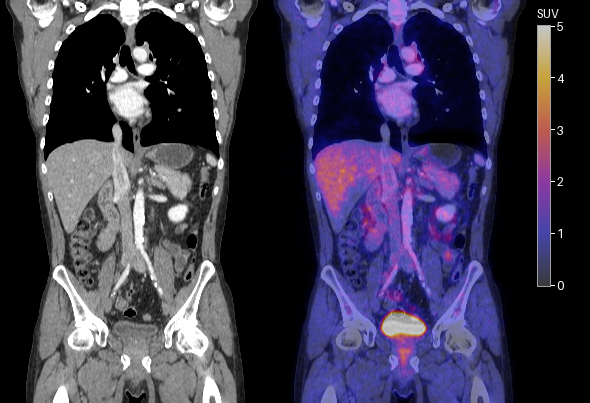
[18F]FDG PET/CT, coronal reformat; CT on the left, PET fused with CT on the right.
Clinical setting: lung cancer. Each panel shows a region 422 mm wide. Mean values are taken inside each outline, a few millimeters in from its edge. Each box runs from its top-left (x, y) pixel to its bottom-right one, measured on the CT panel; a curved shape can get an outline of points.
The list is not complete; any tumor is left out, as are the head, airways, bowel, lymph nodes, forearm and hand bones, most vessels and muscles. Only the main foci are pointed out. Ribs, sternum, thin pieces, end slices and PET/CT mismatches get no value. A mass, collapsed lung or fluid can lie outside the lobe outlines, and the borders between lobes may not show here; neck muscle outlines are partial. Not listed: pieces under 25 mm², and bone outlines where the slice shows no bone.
The plane lies in the middle of the trunk.
The left adrenal gland is at (151, 176) to (164, 188). The urinary bladder is at (113, 321) to (157, 336), peak above SUV 5, the top of the scale. The left kidney is at (167, 204) to (187, 220), SUVmean 2.0. Liver (46, 141) to (112, 231) and (120, 148) to (130, 166): SUVmean 2.0. The left lower lobe is at (141, 67) to (217, 155), SUVmean 0.2. Right lower lobe, (45, 49) to (114, 158) and (120, 122) to (132, 151), SUVmean 0.3. The right middle lobe is at (101, 79) to (105, 87). Left upper lobe, (136, 13) to (205, 98), SUVmean 0.3. Right upper lobe, (59, 15) to (123, 78), SUVmean 0.4. The pancreas is at (155, 167) to (190, 194), SUVmean 1.7. Spleen, (206, 154) to (215, 166), SUVmean 1.3. Stomach (144, 142) to (192, 170): SUVmean 0.8. Left atrium (110, 82) to (143, 117): SUVmean 1.6. Aorta (133, 189) to (143, 245) and (133, 47) to (146, 61): SUVmean 1.6. The left iliac artery is at outline (141, 246) (143, 246) (147, 258) (152, 264) (155, 280) (161, 289) (162, 297) (158, 293) (155, 281) (148, 271) (148, 266) (139, 250). Right iliac artery: outline (128, 262) (129, 269) (127, 275) (119, 283) (118, 288) (111, 295) (111, 292) (118, 279) (122, 275) (122, 272). The left common iliac vein is at (132, 253) to (144, 271). Left iliac vein at (162, 302) to (168, 314). Right iliac vein: (104, 298) to (112, 312). The right common iliac vein is at (122, 253) to (129, 265). The inferior vena cava is at (111, 124) to (133, 248), SUVmean 1.6. Portal and splenic vein at (161, 176) to (166, 181) and (89, 174) to (91, 177). The pulmonary artery is at (110, 69) to (126, 81) and (139, 64) to (154, 76), SUVmean 1.6. Left gluteus medius, (208, 276) to (227, 333), SUVmean 0.9. Right gluteus medius (40, 291) to (58, 342): SUVmean 0.9. Left gluteus minimus, (199, 287) to (215, 335), SUVmean 0.8. Right gluteus minimus, (59, 287) to (70, 327), SUVmean 0.8. The left iliopsoas is at (155, 247) to (199, 314) and (195, 360) to (202, 368), SUVmean 0.9. The right iliopsoas is at outline (108, 257) (111, 257) (113, 261) (112, 278) (107, 295) (103, 300) (102, 312) (100, 316) (94, 316) (78, 292) (73, 288) (70, 274) (87, 291) (94, 291) (98, 286) (101, 268) and (68, 354) to (81, 368), SUVmean 0.8. The left ilium and acetabulum are at outline (203, 261) (211, 262) (213, 273) (205, 281) (199, 292) (194, 317) (196, 323) (194, 327) (183, 327) (179, 331) (178, 329) (173, 331) (170, 336) (170, 346) (167, 348) (163, 340) (167, 322) (186, 303) (186, 300) (194, 290), SUVmean 1.0. Left pubic bone: (141, 356) to (150, 372). The right ilium and acetabulum are at outline (59, 264) (63, 266) (72, 288) (89, 312) (105, 324) (107, 342) (103, 346) (100, 346) (95, 340) (94, 331) (76, 327) (69, 294) (53, 276) (53, 272), SUVmean 0.9. Right pubic bone at (120, 354) to (129, 368). Left clavicle: (175, 4) to (182, 10). The right clavicle is at (75, 2) to (85, 10). Left femur (176, 328) to (207, 357) and (202, 375) to (220, 402): SUVmean 0.4. Right femur, (68, 328) to (92, 350) and (53, 386) to (68, 402), SUVmean 0.4. Left humerus, (203, 0) to (232, 20), SUVmean 0.7. The right humerus is at (27, 0) to (56, 18), SUVmean 0.3. Left scapula: (210, 19) to (218, 23) and (192, 0) to (197, 6). Right scapula at (38, 17) to (52, 27). Vertebrae (parts of three levels) (123, 0) to (135, 1) and (120, 2) to (138, 16) and (122, 17) to (135, 23): SUVmean 1.5. Right ribs at (104, 4) to (116, 8) and (84, 7) to (102, 20) and (66, 24) to (74, 33) and (55, 41) to (60, 50) and (48, 60) to (53, 68) and (47, 79) to (51, 87) and (45, 96) to (50, 104) and (43, 114) to (47, 125) and (40, 139) to (44, 149) and (42, 165) to (45, 173) and (48, 191) to (52, 200). The left ribs are at outline (150, 0) (151, 2) (158, 4) (160, 7) (166, 7) (172, 11) (175, 15) (174, 18) (172, 16) (171, 18) (170, 16) (167, 16) (158, 6) (148, 6) (147, 8) (143, 8) (143, 4) (146, 4) and (186, 24) to (193, 31) and (198, 37) to (203, 46) and (204, 54) to (210, 63) and (208, 71) to (213, 80) and (211, 90) to (215, 98) and (214, 109) to (217, 119) and (216, 131) to (219, 143) and (218, 159) to (222, 168) and (214, 187) to (217, 194).
On PET there is increased uptake at (114, 313) to (156, 335), in or next to the urinary bladder (peak above SUV 5, the top of the scale).